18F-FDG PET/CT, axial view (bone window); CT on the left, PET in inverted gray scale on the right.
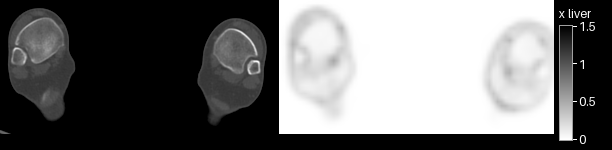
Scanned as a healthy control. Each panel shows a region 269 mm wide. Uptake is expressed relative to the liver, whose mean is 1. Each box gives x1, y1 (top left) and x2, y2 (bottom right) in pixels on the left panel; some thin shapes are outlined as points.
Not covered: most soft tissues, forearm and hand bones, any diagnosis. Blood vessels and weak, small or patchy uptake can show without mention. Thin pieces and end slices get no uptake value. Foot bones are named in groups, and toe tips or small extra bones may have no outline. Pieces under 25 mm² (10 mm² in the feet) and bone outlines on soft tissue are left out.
Lower legs.
Left fibula: x1=246 y1=59 x2=260 y2=75. Right fibula, x1=11 y1=46 x2=27 y2=65, mean uptake 0.1 times the liver's. Left tibia x1=213 y1=28 x2=257 y2=73: mean uptake 0.2 times the liver's. Right tibia x1=15 y1=17 x2=63 y2=63: mean uptake 0.1 times the liver's. Right tarsal bones at x1=43 y1=95 x2=47 y2=101.